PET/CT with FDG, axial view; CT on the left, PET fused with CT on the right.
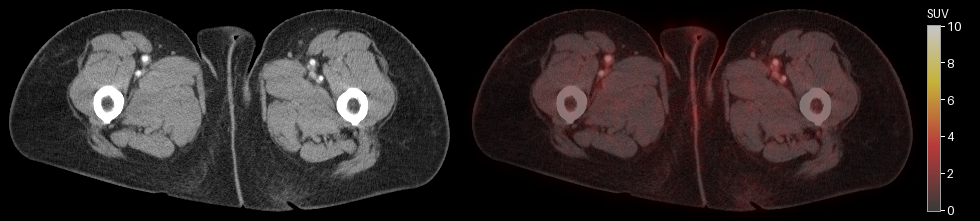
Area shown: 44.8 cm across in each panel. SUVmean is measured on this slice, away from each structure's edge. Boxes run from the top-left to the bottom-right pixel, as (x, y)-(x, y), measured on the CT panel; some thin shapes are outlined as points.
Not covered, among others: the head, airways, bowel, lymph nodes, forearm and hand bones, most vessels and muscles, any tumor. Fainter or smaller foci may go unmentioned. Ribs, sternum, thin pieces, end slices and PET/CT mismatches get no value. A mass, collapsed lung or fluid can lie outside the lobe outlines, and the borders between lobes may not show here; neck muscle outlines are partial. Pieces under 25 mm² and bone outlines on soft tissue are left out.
Level of the upper thighs, below the pelvic bones.
| Structure | Location | Uptake |
|---|---|---|
| left gluteus maximus | (347, 139)-(374, 169) | SUVmean about 0.7 |
| right gluteus maximus | (102, 144)-(112, 152) | - |
| left femur | (337, 88)-(367, 125) | SUVmean about 0.9 |
| right femur | (93, 86)-(123, 123) | SUVmean about 0.8 |